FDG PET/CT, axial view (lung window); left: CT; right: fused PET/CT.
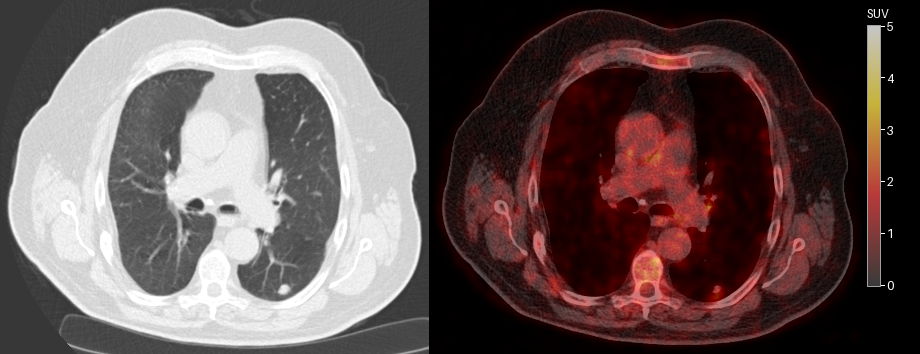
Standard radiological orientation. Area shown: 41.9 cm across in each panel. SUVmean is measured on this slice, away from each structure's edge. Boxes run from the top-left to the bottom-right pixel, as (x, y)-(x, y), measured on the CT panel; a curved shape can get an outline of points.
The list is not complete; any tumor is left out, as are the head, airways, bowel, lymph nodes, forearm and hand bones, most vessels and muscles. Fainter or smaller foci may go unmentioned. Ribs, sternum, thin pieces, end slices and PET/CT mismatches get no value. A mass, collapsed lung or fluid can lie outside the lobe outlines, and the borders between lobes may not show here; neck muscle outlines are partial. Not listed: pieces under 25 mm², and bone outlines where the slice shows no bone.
Thoracic level.
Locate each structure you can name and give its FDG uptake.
Lower lobe of the left lung (237, 225)-(326, 301): mean SUV 0.5. Lower lobe of the right lung, (117, 211)-(215, 294), mean SUV 0.6. Upper lobe of the left lung (256, 74)-(339, 241): mean SUV 0.4. Upper lobe of the right lung (108, 69)-(213, 231): mean SUV 0.5. Aorta, (185, 114)-(226, 157) and (225, 228)-(258, 261), mean SUV 1.4. Pulmonary artery, outline (242, 129) (252, 129) (256, 135) (250, 181) (275, 212) (276, 219) (270, 227) (254, 221) (243, 210) (229, 185) (201, 193) (179, 190) (180, 178) (216, 160) (233, 135), mean SUV 1.4. Left paraspinal muscles (219, 305)-(258, 321): mean SUV 0.9. Right paraspinal muscles, (168, 305)-(207, 321), mean SUV 1.1. Left scapula at (331, 238)-(371, 286). Right scapula: (61, 200)-(92, 253). Sternum: (208, 50)-(258, 69). Vertebrae (parts of two levels) outline (214, 251) (221, 252) (229, 263) (226, 290) (233, 297) (246, 300) (246, 307) (230, 302) (180, 305) (183, 297) (202, 291) (200, 262) and (210, 308)-(215, 316): mean SUV 2.1. Right ribs: (128, 75)-(141, 90) and (96, 175)-(104, 211) and (100, 232)-(112, 265) and (130, 291)-(167, 305). Left ribs at (314, 80)-(338, 125) and (340, 166)-(349, 196) and (334, 220)-(346, 251) and outline (325, 272) (326, 276) (321, 284) (304, 301) (289, 307) (273, 307) (304, 291).